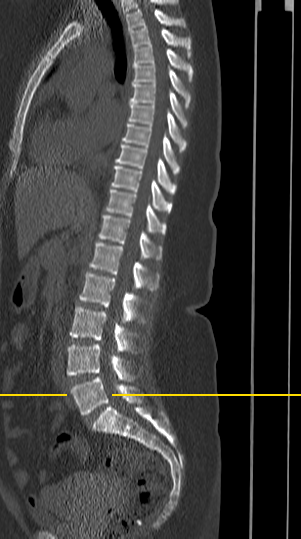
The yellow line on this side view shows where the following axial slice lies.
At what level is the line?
The slice is at L5.
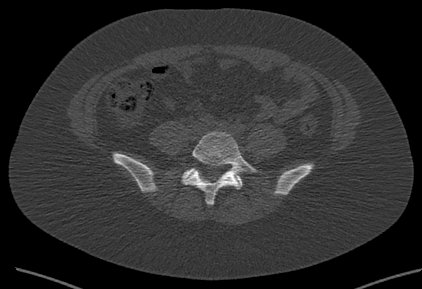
Axial CT, bone window.
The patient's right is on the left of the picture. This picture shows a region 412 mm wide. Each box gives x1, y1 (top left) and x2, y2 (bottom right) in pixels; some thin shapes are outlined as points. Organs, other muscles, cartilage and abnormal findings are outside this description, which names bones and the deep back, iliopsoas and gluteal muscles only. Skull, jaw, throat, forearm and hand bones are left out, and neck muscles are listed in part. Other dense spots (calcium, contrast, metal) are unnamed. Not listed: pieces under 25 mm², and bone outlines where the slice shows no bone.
Anatomy:
L5 vertebra: x1=186 y1=132 x2=256 y2=204
Left ilium: x1=274 y1=163 x2=313 y2=194
Right ilium: x1=112 y1=152 x2=156 y2=191
Left deep back muscles: x1=217 y1=189 x2=271 y2=222
Right deep back muscles: x1=158 y1=178 x2=205 y2=219
Right gluteus medius: x1=117 y1=169 x2=126 y2=176
Left psoas: x1=244 y1=125 x2=282 y2=159
Right psoas: x1=151 y1=121 x2=191 y2=154